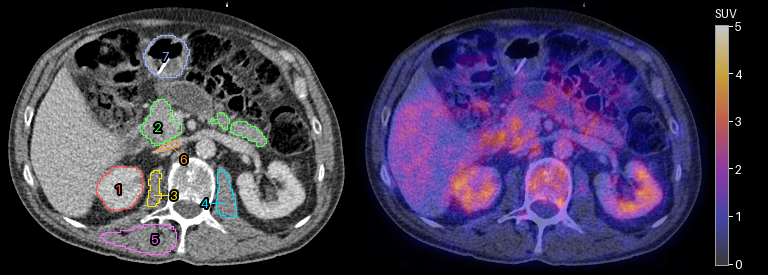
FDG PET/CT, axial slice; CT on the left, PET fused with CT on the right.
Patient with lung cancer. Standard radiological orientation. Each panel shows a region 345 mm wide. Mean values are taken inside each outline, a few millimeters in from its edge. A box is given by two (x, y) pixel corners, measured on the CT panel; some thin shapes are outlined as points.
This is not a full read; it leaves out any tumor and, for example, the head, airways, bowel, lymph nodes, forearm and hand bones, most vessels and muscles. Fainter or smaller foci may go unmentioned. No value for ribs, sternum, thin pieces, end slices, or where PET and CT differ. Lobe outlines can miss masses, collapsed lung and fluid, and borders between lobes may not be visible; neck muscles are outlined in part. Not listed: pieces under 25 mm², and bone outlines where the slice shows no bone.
Abdomen.
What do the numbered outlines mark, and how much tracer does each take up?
1: right kidney, SUVmean about 2.5
2: pancreas, SUVmean about 2.1
3: right psoas, SUVmean about 0.7
4: left psoas, SUVmean about 0.9
5: right deep back muscles, SUVmean about 0.5
6: inferior vena cava
7: stomach, SUVmean about 0.6
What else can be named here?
Gallbladder: (70, 64)-(75, 71)
Left kidney: (237, 161)-(304, 218); SUVmean about 2.2
Liver: (30, 67)-(122, 215); SUVmean about 1.6
Aorta: (196, 138)-(215, 157); SUVmean about 2.0
Left deep back muscles: (188, 229)-(272, 257); SUVmean about 0.5
Vertebra: outline (188, 158) (206, 162) (212, 169) (215, 188) (209, 214) (219, 228) (206, 220) (191, 223) (182, 238) (184, 249) (179, 251) (182, 226) (175, 218) (165, 217) (161, 222) (158, 217) (146, 222) (142, 219) (167, 205) (171, 169) (177, 162); SUVmean about 2.3
Right ribs: (25, 112)-(32, 125) and (23, 166)-(32, 183) and (65, 218)-(84, 226)
Left ribs: (313, 118)-(319, 132) and (319, 164)-(324, 178) and (296, 216)-(309, 226)